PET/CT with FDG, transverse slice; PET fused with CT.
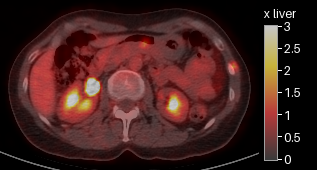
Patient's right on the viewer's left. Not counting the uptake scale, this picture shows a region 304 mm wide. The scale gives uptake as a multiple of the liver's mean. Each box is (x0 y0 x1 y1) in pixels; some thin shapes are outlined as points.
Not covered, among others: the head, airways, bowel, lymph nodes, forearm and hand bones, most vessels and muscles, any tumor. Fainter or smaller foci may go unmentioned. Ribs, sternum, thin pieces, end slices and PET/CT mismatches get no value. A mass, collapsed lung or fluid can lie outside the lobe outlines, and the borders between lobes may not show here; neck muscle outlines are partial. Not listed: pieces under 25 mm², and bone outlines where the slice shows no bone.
The slice passes through the abdomen.
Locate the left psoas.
At (145 88 151 105).
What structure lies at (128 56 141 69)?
Aorta.
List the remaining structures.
Pancreas: (112 43 147 56)
Left kidney: (156 88 188 122); mean uptake 1.5 times the liver's
Right psoas: (100 89 107 107)
Stomach: (133 34 185 59); mean uptake 0.4 times the liver's
Vertebrae (parts of two levels): (108 70 143 97) and outline 117,111 126,114 131,111 135,111 136,113 128,123 126,132 128,139 126,141 123,140 124,123 121,118 116,116
Right ribs: (29 53 34 61) and (23 78 26 90) and (39 115 48 124)
Left ribs: (228 64 234 74) and (230 88 233 99) and (205 119 214 128)
Right kidney: (58 82 97 122); mean uptake 1.8 times the liver's
Right deep back muscles: (66 119 121 147); mean uptake 0.4 times the liver's
Inferior vena cava: (105 62 117 69)
Liver: (30 51 56 118) and (95 36 125 46); mean uptake on this slice 1.0 times the whole liver's mean
Left deep back muscles: (130 117 181 146); mean uptake 0.3 times the liver's
Increased uptake in or close to the left kidney lies at (168 97 179 111); peak over 3 x liver, where the scale ends. Increased uptake in or close to the right kidney lies at (66 92 78 107), (80 100 88 108) and (85 78 99 95); brightest of these: peak over 3 x liver, where the scale ends.